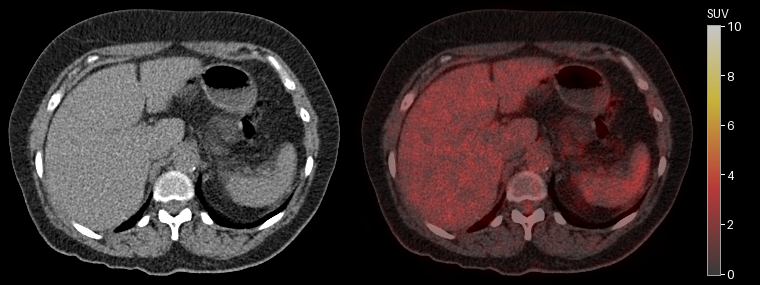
18F-FDG PET/CT, transverse slice; left: CT; right: fused PET/CT.
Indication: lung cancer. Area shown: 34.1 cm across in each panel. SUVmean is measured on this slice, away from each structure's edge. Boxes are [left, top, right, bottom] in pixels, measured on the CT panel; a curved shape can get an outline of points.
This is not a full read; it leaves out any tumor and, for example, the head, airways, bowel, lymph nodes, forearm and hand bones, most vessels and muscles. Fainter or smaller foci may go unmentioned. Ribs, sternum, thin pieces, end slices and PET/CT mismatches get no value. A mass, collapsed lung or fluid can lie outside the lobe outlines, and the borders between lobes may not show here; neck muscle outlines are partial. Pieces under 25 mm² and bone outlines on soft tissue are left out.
Abdomen.
Liver, [45, 57, 201, 229], SUVmean 1.9. The left lower lobe is at [207, 208, 230, 225]. The right lower lobe is at [119, 214, 138, 230]. Spleen, [225, 145, 295, 205], SUVmean 2.1. The stomach is at [175, 63, 255, 113] and [215, 117, 234, 139], SUVmean 0.7. Aorta, [173, 149, 198, 172], SUVmean 1.8. Inferior vena cava at [148, 143, 169, 158]. Portal and splenic vein: [135, 125, 147, 130]. The left deep back muscles are at [181, 222, 244, 255], SUVmean 0.6. Right deep back muscles, [113, 223, 169, 255], SUVmean 0.6. Vertebrae (parts of two levels): [182, 208, 190, 218] and [159, 210, 164, 218] and [161, 213, 189, 239]. Right ribs at [48, 94, 60, 108] and [36, 151, 41, 175] and [138, 215, 149, 225] and [73, 222, 100, 238]. Left ribs: [285, 79, 294, 88] and [301, 108, 307, 119] and [305, 156, 312, 173] and [200, 212, 212, 224] and [259, 213, 283, 229].